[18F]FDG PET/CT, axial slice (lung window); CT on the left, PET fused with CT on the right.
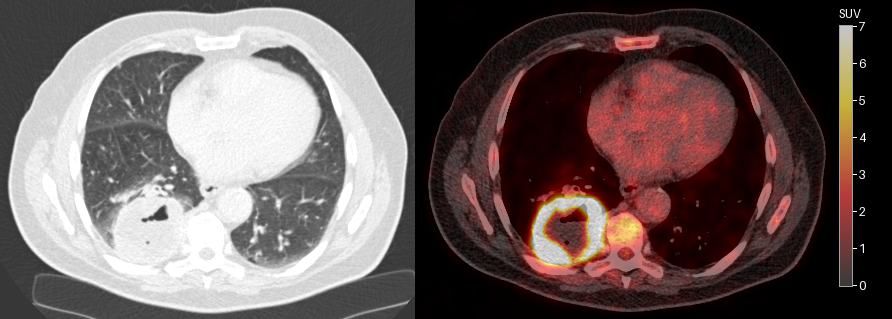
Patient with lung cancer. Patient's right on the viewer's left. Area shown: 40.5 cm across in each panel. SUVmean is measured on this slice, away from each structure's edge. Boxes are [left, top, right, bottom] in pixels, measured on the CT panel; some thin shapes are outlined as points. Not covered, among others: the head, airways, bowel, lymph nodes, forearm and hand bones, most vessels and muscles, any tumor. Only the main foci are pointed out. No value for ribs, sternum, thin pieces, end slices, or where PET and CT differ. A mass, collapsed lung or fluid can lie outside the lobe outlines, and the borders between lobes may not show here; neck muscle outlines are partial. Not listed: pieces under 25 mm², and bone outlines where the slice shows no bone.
Chest.
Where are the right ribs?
At [78, 74, 101, 130] and [70, 145, 78, 179] and [76, 195, 92, 236] and [181, 245, 189, 255] and [107, 257, 159, 274] and [164, 262, 172, 271].
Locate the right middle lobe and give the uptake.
At [85, 51, 203, 131]; SUVmean 0.5.
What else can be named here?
Right deep back muscles: [155, 271, 201, 288]; SUVmean 1.1
Left scapula: [348, 196, 371, 233]; SUVmean 2.2
Right ventricle: [207, 62, 281, 107]; SUVmean 1.5
Right atrium: [165, 86, 209, 154]; SUVmean 1.7
Left upper lobe: outline 282,46 291,46 303,54 328,88 343,134 343,184 315,174 281,176 309,147 321,114 318,100 304,79 277,62 252,54; SUVmean 0.5
Left ventricle: [228, 89, 304, 164]; SUVmean 1.6
Vertebrae (parts of two levels): [170, 213, 244, 276] and [203, 277, 210, 285]; SUVmean 3.3
Right lower lobe: [81, 123, 203, 232] and [106, 232, 110, 241]; SUVmean 0.6
Sternum: [196, 35, 239, 50]
Left ribs: [322, 72, 340, 114] and [347, 135, 355, 164] and [336, 185, 351, 219] and outline 322,243 324,243 323,250 308,267 297,273 275,276 275,274 281,274 297,265 and [224, 244, 230, 254]
Left deep back muscles: [212, 271, 252, 290]; SUVmean 0.9
Aorta: [218, 188, 251, 222] and [201, 106, 221, 128]; SUVmean 1.7
Left lower lobe: [230, 175, 341, 268]; SUVmean 0.6
Myocardium: outline 279,78 298,80 311,89 317,103 317,121 308,145 294,161 265,173 259,165 277,157 298,139 305,122 304,100 297,91 282,88 254,116 245,116 236,108; SUVmean 1.2
Left atrium: [196, 134, 258, 179]; SUVmean 1.7
Right scapula: outline 45,175 54,182 58,203 72,227 72,233 66,229 57,207 44,189 42,181
An area of increased uptake lies in the chest, right of the midline, next to a right rib and the right lower lobe, covering [109, 192, 190, 265]; peak above SUV 7, the top of the scale.